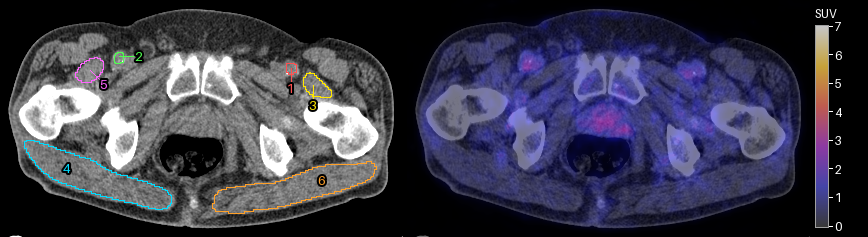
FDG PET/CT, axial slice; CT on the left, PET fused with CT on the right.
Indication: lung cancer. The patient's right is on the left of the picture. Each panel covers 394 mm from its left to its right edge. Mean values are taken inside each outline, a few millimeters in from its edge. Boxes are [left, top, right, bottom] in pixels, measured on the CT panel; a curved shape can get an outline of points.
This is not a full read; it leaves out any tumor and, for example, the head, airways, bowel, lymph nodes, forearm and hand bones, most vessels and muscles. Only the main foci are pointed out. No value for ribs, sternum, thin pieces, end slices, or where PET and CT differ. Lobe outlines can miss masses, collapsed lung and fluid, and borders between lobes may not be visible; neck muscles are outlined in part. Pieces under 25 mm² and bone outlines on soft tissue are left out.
Pelvic level.
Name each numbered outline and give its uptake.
1: left femoral artery
2: right femoral artery
3: left iliopsoas, SUVmean 0.9
4: right gluteus maximus, SUVmean 0.6
5: right iliopsoas, SUVmean 0.8
6: left gluteus maximus, SUVmean 0.6
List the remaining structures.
Left femoral vein: [274, 64, 280, 72]
Left pubic bone: [201, 57, 237, 104]; SUVmean 1.1
Left ischium: [259, 125, 292, 174]; SUVmean 1.0
Right pubic bone: [167, 54, 198, 102]; SUVmean 1.1
Right ischium: [106, 119, 137, 168]; SUVmean 0.7
Coccyx or lowest sacrum: [190, 200, 195, 207]
Left femur: [303, 101, 377, 159]; SUVmean 0.5
Right femur: [19, 85, 102, 140]; SUVmean 0.4